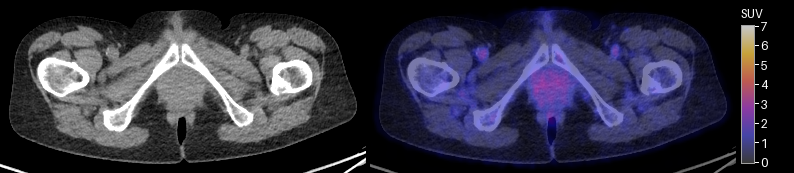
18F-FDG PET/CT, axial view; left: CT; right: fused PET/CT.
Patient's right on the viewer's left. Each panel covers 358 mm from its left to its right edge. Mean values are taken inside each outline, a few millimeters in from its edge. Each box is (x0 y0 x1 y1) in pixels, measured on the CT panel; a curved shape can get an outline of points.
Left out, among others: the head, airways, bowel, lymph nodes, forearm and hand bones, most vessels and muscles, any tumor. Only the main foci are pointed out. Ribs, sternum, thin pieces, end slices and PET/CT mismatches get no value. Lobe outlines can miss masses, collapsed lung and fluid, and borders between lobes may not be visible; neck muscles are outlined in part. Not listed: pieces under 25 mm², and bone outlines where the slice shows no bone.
Pelvis.
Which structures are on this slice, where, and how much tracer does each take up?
Left gluteus maximus (220 100 311 141): SUVmean 0.7. The right gluteus maximus is at (52 104 146 146), SUVmean 0.8. Left iliopsoas at (261 54 277 68). Right iliopsoas, (77 48 100 69), SUVmean 0.7. Left ischium and pubic bone, outline 184,43 227,94 252,114 247,125 238,126 205,77 181,60, SUVmean 1.3. The right ischium and pubic bone are at outline 171,43 177,46 177,61 144,90 122,130 108,129 104,112 123,106 139,91, SUVmean 1.3. Left femur, (271 60 311 94), SUVmean 1.0. The right femur is at (38 57 88 96), SUVmean 1.1.